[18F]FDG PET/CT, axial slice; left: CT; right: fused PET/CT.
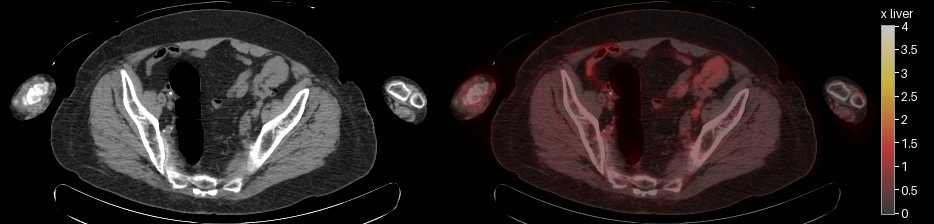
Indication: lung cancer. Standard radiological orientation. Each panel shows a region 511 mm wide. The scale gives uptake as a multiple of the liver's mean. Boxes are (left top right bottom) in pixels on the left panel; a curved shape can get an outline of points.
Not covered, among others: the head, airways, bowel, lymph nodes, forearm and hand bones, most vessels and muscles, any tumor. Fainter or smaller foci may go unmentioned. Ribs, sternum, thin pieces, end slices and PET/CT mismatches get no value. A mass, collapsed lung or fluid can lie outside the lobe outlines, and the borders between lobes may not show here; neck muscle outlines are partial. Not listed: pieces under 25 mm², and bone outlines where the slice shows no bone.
The slice passes through the pelvis.
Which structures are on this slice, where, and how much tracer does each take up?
[{"structure": "left iliac artery", "location": "(256 101 261 107)"}, {"structure": "right iliac artery", "location": "(168 92 171 97)"}, {"structure": "left iliac vein", "location": "(251 108 259 117)"}, {"structure": "right iliac vein", "location": "(167 101 173 109)"}, {"structure": "left gluteus maximus", "location": "outline 310,149 325,150 319,166 279,180 253,195 242,194 246,186 276,164", "uptake": "mean uptake 0.3 times the liver's"}, {"structure": "right gluteus maximus", "location": "outline 94,130 128,149 146,167 161,175 170,188 158,188 104,162 97,150", "uptake": "mean uptake 0.3 times the liver's"}, {"structure": "left gluteus medius", "location": "(276 96 337 157)", "uptake": "mean uptake 0.3 times the liver's"}, {"structure": "right gluteus medius", "location": "outline 102,79 109,81 110,101 114,112 142,146 142,152 120,139 94,129 91,121 92,96", "uptake": "mean uptake 0.4 times the liver's"}, {"structure": "left gluteus minimus", "location": "outline 314,92 323,96 310,120 295,134 284,139 284,135 302,116 308,98", "uptake": "mean uptake 0.2 times the liver's"}, {"structure": "right gluteus minimus", "location": "outline 113,75 119,79 121,98 136,126 135,132 116,108 111,86"}, {"structure": "left iliopsoas", "location": "outline 301,80 305,80 306,85 290,103 272,119 263,120 263,107 280,99", "uptake": "mean uptake 0.3 times the liver's"}, {"structure": "right iliopsoas", "location": "(129 72 164 115)", "uptake": "mean uptake 0.3 times the liver's"}, {"structure": "left ilium", "location": "outline 304,89 308,90 308,95 298,121 264,161 252,169 249,165 250,152 263,126 283,113", "uptake": "mean uptake 0.4 times the liver's"}, {"structure": "right ilium", "location": "outline 121,70 127,75 138,101 157,121 164,148 161,169 153,163 139,129 124,105", "uptake": "mean uptake 0.5 times the liver's"}, {"structure": "sacrum", "location": "outline 165,143 167,146 167,162 175,172 187,177 207,176 220,180 216,184 217,191 214,194 205,193 203,195 194,193 192,184 189,181 184,187 173,187 164,169 167,157 and (223 178 241 191)", "uptake": "mean uptake 0.3 times the liver's"}]